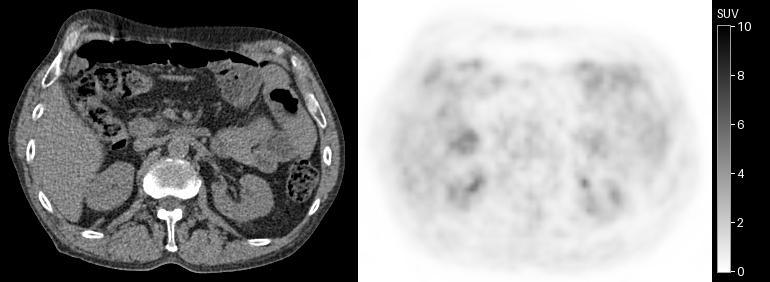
18F-FDG PET/CT, axial slice; CT on the left, PET in inverted gray scale on the right.
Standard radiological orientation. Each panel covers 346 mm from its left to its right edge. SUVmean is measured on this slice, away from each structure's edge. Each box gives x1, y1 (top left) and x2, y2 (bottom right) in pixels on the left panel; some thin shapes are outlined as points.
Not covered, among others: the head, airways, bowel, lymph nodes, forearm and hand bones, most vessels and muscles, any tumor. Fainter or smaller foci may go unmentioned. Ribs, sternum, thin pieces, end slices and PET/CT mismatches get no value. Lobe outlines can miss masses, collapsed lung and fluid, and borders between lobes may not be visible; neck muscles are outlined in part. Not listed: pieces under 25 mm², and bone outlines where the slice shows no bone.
Abdominal level.
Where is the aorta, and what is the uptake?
At x1=167 y1=138 x2=188 y2=157; SUVmean about 1.9.
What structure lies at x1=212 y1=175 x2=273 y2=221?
Left kidney, SUVmean about 2.1.
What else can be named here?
Left deep back muscles: x1=178 y1=219 x2=245 y2=261; SUVmean about 0.8
Inferior vena cava: x1=133 y1=138 x2=154 y2=151
Left psoas: x1=200 y1=189 x2=205 y2=204
Right kidney: x1=86 y1=161 x2=134 y2=209; SUVmean about 2.8
Pancreas: x1=144 y1=119 x2=162 y2=131
Liver: x1=36 y1=84 x2=103 y2=221; SUVmean about 1.9
Left ribs: x1=315 y1=110 x2=325 y2=126 and x1=324 y1=147 x2=329 y2=163 and x1=309 y1=198 x2=319 y2=214 and x1=249 y1=239 x2=269 y2=245
Right ribs: x1=43 y1=64 x2=55 y2=86 and x1=33 y1=104 x2=43 y2=117 and x1=27 y1=139 x2=34 y2=160 and x1=40 y1=192 x2=51 y2=211 and x1=83 y1=230 x2=102 y2=237
Right deep back muscles: x1=96 y1=222 x2=163 y2=258; SUVmean about 0.8
Vertebra: x1=144 y1=175 x2=197 y2=198 and x1=158 y1=210 x2=180 y2=251
On PET there is increased uptake at x1=109 y1=179 x2=122 y2=191, in or next to the right kidney (peak SUV 5.4 in this picture).
Further areas of uptake in the abdomen or pelvis: x1=97 y1=133 x2=117 y2=149; peak SUV 4.5 in this picture.